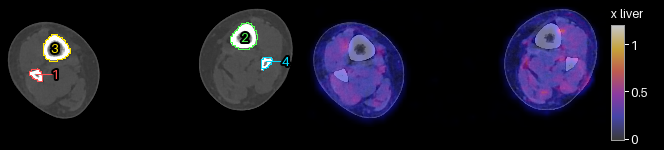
18F-FDG PET/CT, axial slice (bone window); CT on the left, PET fused with CT on the right.
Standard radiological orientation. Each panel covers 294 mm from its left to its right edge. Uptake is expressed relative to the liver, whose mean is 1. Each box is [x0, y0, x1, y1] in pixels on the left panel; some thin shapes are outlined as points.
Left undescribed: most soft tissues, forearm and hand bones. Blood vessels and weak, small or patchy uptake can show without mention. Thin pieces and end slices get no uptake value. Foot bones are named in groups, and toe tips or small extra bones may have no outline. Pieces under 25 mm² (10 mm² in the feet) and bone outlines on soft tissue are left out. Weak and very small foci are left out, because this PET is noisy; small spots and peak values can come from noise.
Lower legs.
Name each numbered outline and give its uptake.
1: right fibula
2: left tibia, about 0.1 x liver
3: right tibia, about 0.1 x liver
4: left fibula